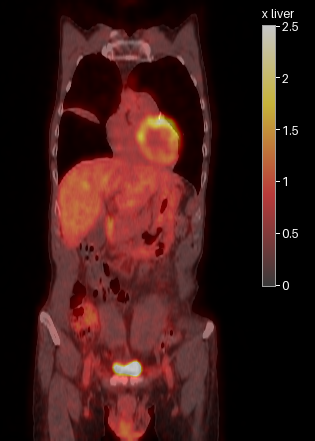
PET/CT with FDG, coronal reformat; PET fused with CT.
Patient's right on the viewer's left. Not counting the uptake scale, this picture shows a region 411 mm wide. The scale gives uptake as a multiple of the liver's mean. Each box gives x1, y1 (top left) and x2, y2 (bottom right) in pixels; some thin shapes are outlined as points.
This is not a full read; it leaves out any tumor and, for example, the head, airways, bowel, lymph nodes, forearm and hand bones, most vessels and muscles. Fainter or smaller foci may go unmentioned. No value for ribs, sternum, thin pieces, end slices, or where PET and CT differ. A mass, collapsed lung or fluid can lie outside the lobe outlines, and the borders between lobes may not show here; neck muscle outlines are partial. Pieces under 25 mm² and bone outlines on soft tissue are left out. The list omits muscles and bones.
The plane lies in the front part of the trunk.
| Structure | Location | Uptake |
|---|---|---|
| gallbladder | x1=88 y1=222 x2=104 y2=246 | about 0.4 x liver |
| liver | x1=59 y1=160 x2=178 y2=249 | mean uptake on this slice 1.0 times the whole liver's mean |
| lower lobe of the left lung | x1=174 y1=160 x2=201 y2=190 | - |
| lower lobe of the right lung | x1=58 y1=113 x2=111 y2=180 | about 0.1 x liver |
| middle lobe of the right lung | outline 92,109 112,109 112,112 110,112 105,119 103,128 104,133 100,130 100,128 103,127 102,122 96,113 92,112 | - |
| upper lobe of the left lung | x1=132 y1=59 x2=203 y2=168 | about 0.2 x liver |
| upper lobe of the right lung | x1=64 y1=53 x2=121 y2=108 | about 0.2 x liver |
| pancreas | x1=114 y1=213 x2=149 y2=240 | about 0.7 x liver |
| spleen | x1=187 y1=197 x2=192 y2=209 | - |
| stomach with its contents | x1=142 y1=185 x2=179 y2=259 | about 0.8 x liver |
| heart muscle | outline 147,119 164,119 165,122 173,125 177,131 179,155 175,165 166,165 165,168 164,165 150,165 144,159 138,146 138,131 140,125 143,125 | up to 2.4 x liver |
| right atrium | x1=105 y1=106 x2=127 y2=152 | about 0.6 x liver |
| left ventricle | x1=147 y1=125 x2=174 y2=162 | about 1.0 x liver |
| right ventricle | x1=118 y1=125 x2=148 y2=165 | about 0.7 x liver |
| aorta | x1=122 y1=91 x2=137 y2=121 | - |
| left external iliac or femoral artery | x1=165 y1=363 x2=173 y2=387 | - |
| right external iliac or femoral artery | x1=83 y1=360 x2=90 y2=384 | - |
| portal or splenic vein | x1=105 y1=188 x2=121 y2=196 | - |
| right ventricular outflow tract where it becomes the main pulmonary artery | x1=138 y1=94 x2=156 y2=121 | about 0.6 x liver |
There is increased uptake at x1=113 y1=363 x2=140 y2=374 (peak above the display maximum of 2.5 x liver).